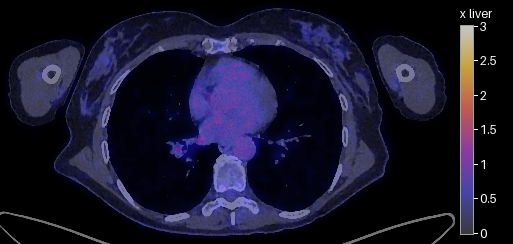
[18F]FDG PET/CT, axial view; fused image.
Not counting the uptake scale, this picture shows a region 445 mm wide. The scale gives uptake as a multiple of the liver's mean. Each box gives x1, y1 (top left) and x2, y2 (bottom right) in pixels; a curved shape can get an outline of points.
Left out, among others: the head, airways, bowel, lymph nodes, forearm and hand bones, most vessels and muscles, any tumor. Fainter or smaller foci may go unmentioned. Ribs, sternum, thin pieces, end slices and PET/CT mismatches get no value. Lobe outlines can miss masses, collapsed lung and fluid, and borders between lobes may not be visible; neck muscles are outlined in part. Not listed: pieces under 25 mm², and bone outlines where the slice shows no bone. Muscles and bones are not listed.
The slice passes through the chest.
Left lower lobe x1=248 y1=96 x2=342 y2=211: mean uptake 0.1 times the liver's. Right lower lobe x1=108 y1=127 x2=219 y2=214: mean uptake 0.1 times the liver's. Right middle lobe, x1=108 y1=50 x2=202 y2=134, mean uptake 0.1 times the liver's. Left upper lobe x1=239 y1=46 x2=336 y2=121: mean uptake 0.1 times the liver's. Right upper lobe: x1=163 y1=50 x2=182 y2=52. Myocardium: x1=236 y1=77 x2=278 y2=123. The left atrium is at x1=202 y1=108 x2=257 y2=141, mean uptake 0.7 times the liver's. Right atrium x1=187 y1=80 x2=207 y2=116: mean uptake 0.7 times the liver's. The left ventricle is at x1=234 y1=90 x2=267 y2=115. Right ventricle x1=210 y1=59 x2=257 y2=87: mean uptake 0.7 times the liver's. Aorta, x1=232 y1=136 x2=256 y2=160 and x1=211 y1=93 x2=230 y2=111, mean uptake 0.8 times the liver's.